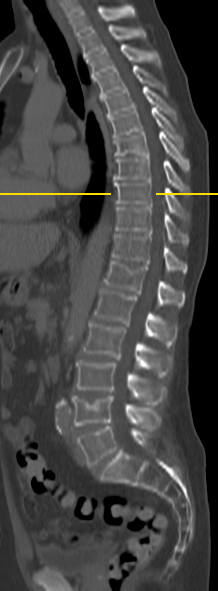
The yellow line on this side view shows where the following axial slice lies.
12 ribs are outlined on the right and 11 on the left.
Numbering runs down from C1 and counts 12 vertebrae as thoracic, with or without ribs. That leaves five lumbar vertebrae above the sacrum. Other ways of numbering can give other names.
The slice is at T9.
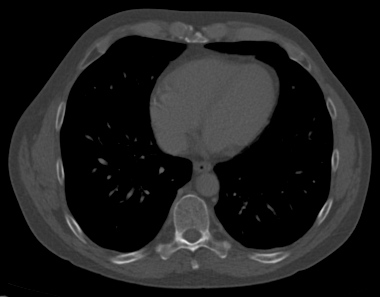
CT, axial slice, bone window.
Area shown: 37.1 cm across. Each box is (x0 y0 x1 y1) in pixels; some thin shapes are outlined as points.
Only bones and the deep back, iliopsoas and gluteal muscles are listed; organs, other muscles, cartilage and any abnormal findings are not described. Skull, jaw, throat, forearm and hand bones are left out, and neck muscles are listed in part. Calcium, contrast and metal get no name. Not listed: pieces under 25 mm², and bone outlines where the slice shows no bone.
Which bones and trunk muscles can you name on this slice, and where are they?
| Structure | Location |
|---|---|
| part of T8 | (191 260 198 269) |
| T9 | (159 194 227 259) |
| left rib 5 | (293 49 310 70) |
| left rib 6 | (326 99 335 119) |
| left rib 7 | (331 149 338 172) |
| left rib 8 | (317 199 332 225) |
| left rib 9 | (248 253 287 262) |
| right rib 5 | (80 46 99 67) |
| right rib 6 | (56 102 64 130) |
| right rib 7 | (57 159 64 184) |
| right rib 8 | (66 214 85 242) |
| right rib 9 | (111 250 145 262) |
| sternum | (185 31 207 42) |
| left paraspinal muscles | (199 251 250 273) |
| right paraspinal muscles | (137 251 188 273) |